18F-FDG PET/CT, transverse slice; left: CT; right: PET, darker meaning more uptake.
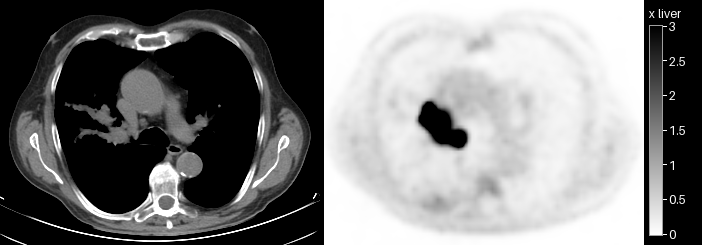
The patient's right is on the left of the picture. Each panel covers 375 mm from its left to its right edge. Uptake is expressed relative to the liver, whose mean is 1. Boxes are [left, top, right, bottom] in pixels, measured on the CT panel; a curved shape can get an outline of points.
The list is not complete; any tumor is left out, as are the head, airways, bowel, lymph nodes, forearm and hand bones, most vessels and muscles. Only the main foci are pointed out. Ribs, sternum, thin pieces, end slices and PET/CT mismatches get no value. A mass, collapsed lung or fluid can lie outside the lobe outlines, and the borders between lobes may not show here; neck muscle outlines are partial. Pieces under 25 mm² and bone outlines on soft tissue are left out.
The slice passes through the chest.
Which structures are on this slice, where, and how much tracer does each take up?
Structures:
- Lower lobe of the left lung: [184, 170, 241, 207]; about 0.2 x liver
- Lower lobe of the right lung: [69, 146, 164, 198]; about 0.3 x liver
- Upper lobe of the left lung: [155, 32, 259, 183]; about 0.2 x liver
- Upper lobe of the right lung: [55, 40, 145, 165]; about 0.2 x liver
- Aorta: [122, 71, 164, 113] and [177, 152, 203, 177]; about 0.7 x liver
- Pulmonary artery: [169, 103, 192, 140]
- Left paraspinal muscles: [173, 215, 195, 226]
- Right paraspinal muscles: [138, 216, 163, 229]; about 0.5 x liver
- Left scapula: outline 282,136 288,138 288,143 279,151 276,164 256,185 252,186 254,182 264,176 275,163 278,143
- Right scapula: [30, 134, 61, 181]
- Sternum: [136, 31, 169, 50]
- Vertebrae (parts of two levels): outline 169,170 177,176 177,201 195,211 196,215 192,217 176,212 166,216 154,213 137,221 137,215 154,201 150,180 159,178 158,175 and [167, 221, 171, 227]
- Right ribs: [52, 66, 60, 91] and [52, 126, 60, 157] and outline 78,191 93,207 108,214 131,212 146,200 149,193 151,202 128,220 111,219 91,212 79,199 76,193
- Left ribs: [222, 34, 238, 46] and [254, 71, 262, 90] and [257, 119, 263, 143] and [233, 168, 254, 203] and [179, 194, 184, 200]
An area of increased uptake lies in the right lung field, in or next to the upper lobe of the right lung, covering [93, 100, 143, 149]; peak above the display maximum of 3 x liver.